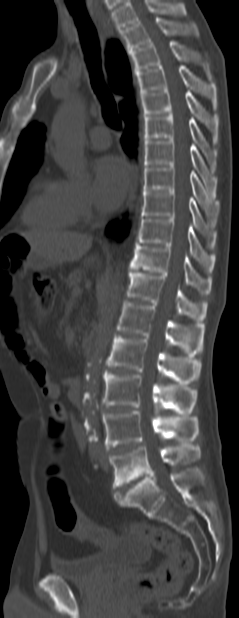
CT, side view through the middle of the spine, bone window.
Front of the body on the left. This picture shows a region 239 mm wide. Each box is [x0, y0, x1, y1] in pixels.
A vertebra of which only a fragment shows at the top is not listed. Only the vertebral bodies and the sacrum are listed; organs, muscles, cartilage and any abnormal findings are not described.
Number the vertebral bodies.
T1 at [112, 5, 136, 26]. T2 at [124, 25, 147, 47]. The T3 vertebra is at [133, 46, 158, 68]. T4 at [139, 69, 166, 91]. The T5 vertebra is at [141, 93, 169, 113]. The T6 vertebra is at [144, 117, 172, 137]. The T7 vertebra is at [144, 141, 174, 164]. T8: [144, 168, 174, 188]. T9: [141, 195, 174, 215]. T10: [139, 219, 172, 242]. The T11 vertebra is at [133, 246, 169, 272]. The T12 vertebra is at [128, 273, 163, 300]. The L1 vertebra is at [119, 303, 154, 333]. L2 at [108, 337, 146, 368]. L3: [104, 374, 140, 404]. The L4 vertebra is at [104, 412, 140, 446]. L5 at [111, 447, 149, 484]. Sacrum and coccyx at [116, 474, 220, 608].